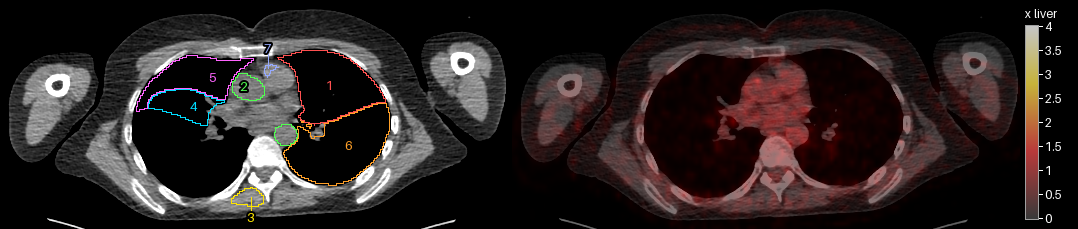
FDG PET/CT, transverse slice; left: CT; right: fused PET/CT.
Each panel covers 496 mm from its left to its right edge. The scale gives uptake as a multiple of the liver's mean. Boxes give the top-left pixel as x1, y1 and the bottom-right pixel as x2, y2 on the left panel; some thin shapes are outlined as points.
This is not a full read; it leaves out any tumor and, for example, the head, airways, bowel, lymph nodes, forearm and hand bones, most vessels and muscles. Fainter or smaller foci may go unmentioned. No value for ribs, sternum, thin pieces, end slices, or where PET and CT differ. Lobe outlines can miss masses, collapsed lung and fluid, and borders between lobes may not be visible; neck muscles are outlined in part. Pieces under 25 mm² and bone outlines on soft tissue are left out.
The slice passes through the chest.
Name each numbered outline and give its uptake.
1: left upper lobe, mean uptake 0.2 times the liver's
2: aorta, mean uptake 0.9 times the liver's
3: right deep back muscles, mean uptake 0.3 times the liver's
4: right middle lobe, mean uptake 0.2 times the liver's
5: right upper lobe, mean uptake 0.2 times the liver's
6: left lower lobe, mean uptake 0.2 times the liver's
7: right ventricular outflow tract at its junction with the pulmonary artery
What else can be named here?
Right lower lobe: x1=132 y1=109 x2=251 y2=197; mean uptake 0.2 times the liver's
Left atrium: x1=245 y1=105 x2=275 y2=126; mean uptake 0.9 times the liver's
Pulmonary artery: x1=267 y1=67 x2=293 y2=92; mean uptake 0.8 times the liver's
Left deep back muscles: x1=273 y1=185 x2=309 y2=204; mean uptake 0.4 times the liver's
Left humerus: x1=451 y1=52 x2=474 y2=74; mean uptake 0.2 times the liver's
Right humerus: x1=45 y1=74 x2=69 y2=96; mean uptake 0.3 times the liver's
Left scapula: x1=358 y1=169 x2=390 y2=202
Right scapula: x1=132 y1=180 x2=163 y2=212
Sternum: x1=236 y1=46 x2=271 y2=56
Vertebrae (parts of two levels): x1=248 y1=136 x2=283 y2=166 and x1=271 y1=171 x2=281 y2=180 and x1=248 y1=173 x2=258 y2=181 and x1=250 y1=178 x2=281 y2=200
Right ribs: x1=156 y1=51 x2=184 y2=72 and x1=130 y1=90 x2=139 y2=110 and x1=125 y1=125 x2=130 y2=143 and x1=134 y1=153 x2=146 y2=174 and outline 245,162 249,166 249,171 237,188 226,197 211,200 238,177 and x1=159 y1=185 x2=186 y2=204
Left ribs: x1=348 y1=56 x2=366 y2=69 and x1=379 y1=84 x2=390 y2=101 and x1=391 y1=116 x2=396 y2=133 and x1=382 y1=141 x2=390 y2=158 and x1=280 y1=162 x2=315 y2=188 and x1=351 y1=167 x2=373 y2=189